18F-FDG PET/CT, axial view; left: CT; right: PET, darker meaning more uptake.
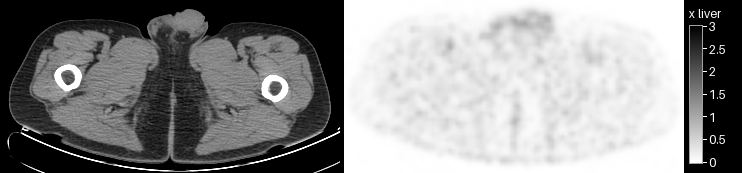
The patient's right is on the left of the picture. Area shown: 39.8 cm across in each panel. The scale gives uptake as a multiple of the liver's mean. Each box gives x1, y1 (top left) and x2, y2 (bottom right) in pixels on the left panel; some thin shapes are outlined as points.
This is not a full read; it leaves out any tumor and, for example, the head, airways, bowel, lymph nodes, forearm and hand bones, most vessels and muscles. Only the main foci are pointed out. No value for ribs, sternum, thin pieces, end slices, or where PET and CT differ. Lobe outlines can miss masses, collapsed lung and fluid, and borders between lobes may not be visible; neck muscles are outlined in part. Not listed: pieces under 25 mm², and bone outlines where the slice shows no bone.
Upper thighs.
Left gluteus maximus, x1=201 y1=107 x2=287 y2=152, about 0.2 x liver. The right gluteus maximus is at x1=54 y1=100 x2=136 y2=146, about 0.3 x liver. Left femur, x1=261 y1=74 x2=287 y2=101, about 0.3 x liver. The right femur is at x1=54 y1=64 x2=81 y2=91, about 0.3 x liver.